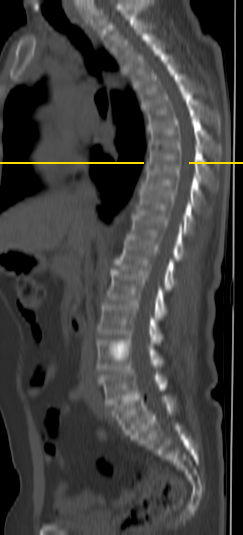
The yellow line on this side view shows where the following axial slice lies.
The line crosses the T8 vertebral body.
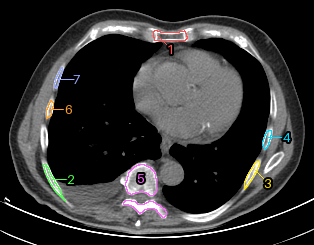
Axial CT, soft-tissue window.
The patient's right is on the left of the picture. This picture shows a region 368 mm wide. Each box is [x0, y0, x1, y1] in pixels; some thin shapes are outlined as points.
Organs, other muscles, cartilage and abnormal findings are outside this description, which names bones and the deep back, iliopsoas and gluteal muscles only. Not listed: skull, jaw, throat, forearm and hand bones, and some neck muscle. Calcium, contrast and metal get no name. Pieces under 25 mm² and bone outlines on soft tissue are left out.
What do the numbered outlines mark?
1: sternum
2: right rib 8
3: left rib 7
4: left rib 6
5: T8
6: right rib 6
7: right rib 5
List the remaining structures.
Left rib 4: [242, 42, 261, 60]
Left rib 5: [270, 95, 275, 117]
Left rib 8: outline 224,205 226,207 223,211 213,218 204,221 191,220 182,216 184,214 200,215 210,213
Right rib 4: [77, 31, 94, 48]
Right rib 7: [41, 128, 47, 150]
Left scapula: [265, 152, 283, 172]
Left paraspinal muscles: [143, 211, 174, 225]
Right paraspinal muscles: [100, 208, 134, 223]